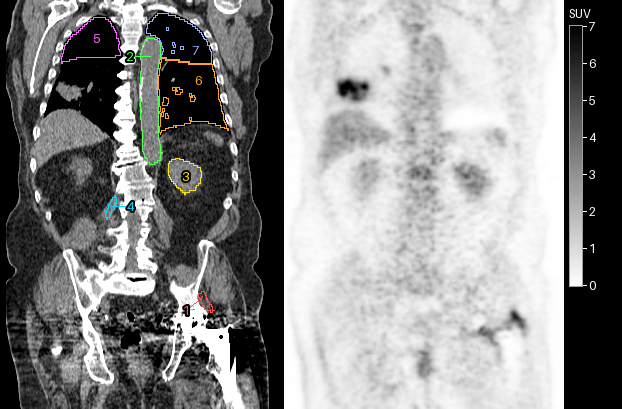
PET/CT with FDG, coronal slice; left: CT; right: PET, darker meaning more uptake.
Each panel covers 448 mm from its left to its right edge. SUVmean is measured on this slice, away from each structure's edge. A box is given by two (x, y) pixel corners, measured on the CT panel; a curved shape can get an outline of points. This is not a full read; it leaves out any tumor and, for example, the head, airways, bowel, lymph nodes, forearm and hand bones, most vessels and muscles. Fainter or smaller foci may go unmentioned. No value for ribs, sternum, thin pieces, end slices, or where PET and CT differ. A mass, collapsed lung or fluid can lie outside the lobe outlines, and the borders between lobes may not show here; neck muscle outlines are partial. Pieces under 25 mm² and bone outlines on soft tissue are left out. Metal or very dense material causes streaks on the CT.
The plane lies in the back part of the trunk.
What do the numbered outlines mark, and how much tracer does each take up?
1: left gluteus minimus, SUVmean 0.8
2: aorta, SUVmean 2.0
3: left kidney, SUVmean 2.8
4: right psoas
5: right upper lobe, SUVmean 0.5
6: left lower lobe, SUVmean 0.4
7: left upper lobe, SUVmean 0.5
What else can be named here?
Right kidney: (70, 158)-(91, 183); SUVmean 2.4
Liver: (34, 109)-(105, 166); SUVmean 2.5
Right lower lobe: (58, 56)-(122, 138) and (45, 92)-(65, 113) and (65, 101)-(77, 108); SUVmean 0.8
Spleen: (203, 131)-(223, 145); SUVmean 2.1
Right gluteus maximus: (31, 330)-(40, 348) and (29, 315)-(34, 325) and (56, 398)-(59, 404)
Left gluteus medius: (206, 248)-(234, 310); SUVmean 0.9
Right gluteus medius: (34, 253)-(72, 322); SUVmean 1.0
Left psoas: (153, 201)-(170, 245); SUVmean 0.9
Left iliopsoas: (176, 257)-(200, 286); SUVmean 0.8
Left hip bone: outline (202, 238) (212, 242) (207, 251) (206, 264) (200, 282) (197, 285) (195, 296) (198, 305) (203, 308) (205, 314) (201, 322) (191, 321) (190, 344) (184, 349) (179, 358) (179, 363) (172, 378) (164, 380) (163, 370) (168, 365) (172, 354) (171, 336) (174, 333) (174, 317) (179, 309) (174, 287) (176, 285) (177, 287) (185, 287) (196, 279) (201, 269) (202, 255) (198, 244); SUVmean 1.2
Right ilium and ischium: outline (67, 248) (71, 250) (78, 265) (78, 279) (82, 281) (85, 278) (87, 290) (94, 300) (94, 309) (87, 313) (86, 318) (99, 336) (105, 367) (111, 373) (110, 384) (101, 384) (94, 380) (86, 369) (84, 355) (86, 354) (87, 345) (83, 335) (83, 319) (77, 307) (70, 270) (63, 256) (63, 250); SUVmean 1.1
Right ilium: (84, 270)-(87, 275)
Sacrum: (86, 270)-(153, 303); SUVmean 1.7
Right clavicle: (78, 0)-(85, 1)
Left femur: (190, 323)-(236, 406); SUVmean 0.7 away from the foci
Right femur: (51, 345)-(60, 355)
Left humerus: (213, 0)-(240, 14); SUVmean 0.6
Right scapula: outline (51, 0) (77, 0) (77, 7) (72, 14) (57, 20) (47, 30) (42, 39) (34, 64) (33, 91) (31, 93) (32, 68) (37, 49) (47, 27); SUVmean 0.9
Vertebrae (parts of 18 levels): (114, 0)-(123, 1) and (131, 0)-(145, 7) and (147, 0)-(156, 1) and (103, 0)-(142, 20) and (121, 21)-(141, 35) and (122, 36)-(138, 48) and (121, 49)-(136, 59) and (120, 60)-(134, 65) and (121, 71)-(125, 74) and (117, 73)-(125, 78) and (117, 83)-(129, 89) and (116, 90)-(130, 102) and (114, 103)-(133, 119) and (114, 120)-(134, 134) and (114, 133)-(136, 151) and outline (137, 150) (141, 158) (136, 158) (129, 162) (119, 162) (112, 166) (119, 160) (117, 152) (119, 154) (134, 154) and (112, 161)-(151, 188) and (119, 184)-(153, 203) and (119, 206)-(151, 220) and (107, 221)-(126, 237) and (140, 229)-(148, 237) and (98, 236)-(128, 258) and (136, 238)-(151, 254) and (98, 253)-(123, 271) and (137, 255)-(156, 271) and (131, 274)-(140, 277); SUVmean 2.4
Right ribs: (100, 4)-(104, 7) and (76, 17)-(88, 25) and (112, 17)-(119, 23) and (64, 30)-(71, 37) and (56, 43)-(62, 52) and (53, 56)-(58, 65) and (49, 69)-(55, 80) and (45, 84)-(50, 97) and (40, 103)-(45, 115) and (34, 126)-(38, 138) and (30, 158)-(34, 172) and (35, 191)-(39, 202) and (46, 212)-(50, 219)
Left ribs: (148, 4)-(176, 12) and (143, 19)-(145, 22) and (190, 19)-(198, 23) and (204, 30)-(210, 37) and (210, 43)-(216, 50) and (213, 58)-(218, 68) and (216, 75)-(222, 85) and (220, 94)-(226, 104) and (225, 114)-(230, 127) and (230, 143)-(236, 153) and (232, 171)-(236, 179) and (224, 197)-(230, 207)
On PET there is increased uptake at (179, 174)-(184, 177), in or next to the left kidney (peak SUV 4.7 in this picture).
There is a focus of increased uptake in the right lung field, in or next to the right lower lobe (peak above SUV 7, the top of the scale), at (53, 79)-(83, 100). Focal uptake at the edge of the left femur, at (196, 328)-(198, 331): peak SUV 4.7 in this picture. Focal uptake in the left femur, at (199, 332)-(203, 335): peak SUV 4.3 in this picture.
There is also increased uptake at (227, 311)-(238, 325) (peak SUV 6.1 in this picture).